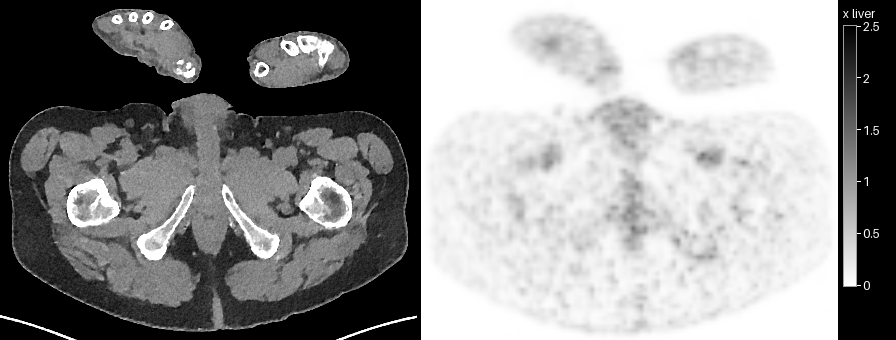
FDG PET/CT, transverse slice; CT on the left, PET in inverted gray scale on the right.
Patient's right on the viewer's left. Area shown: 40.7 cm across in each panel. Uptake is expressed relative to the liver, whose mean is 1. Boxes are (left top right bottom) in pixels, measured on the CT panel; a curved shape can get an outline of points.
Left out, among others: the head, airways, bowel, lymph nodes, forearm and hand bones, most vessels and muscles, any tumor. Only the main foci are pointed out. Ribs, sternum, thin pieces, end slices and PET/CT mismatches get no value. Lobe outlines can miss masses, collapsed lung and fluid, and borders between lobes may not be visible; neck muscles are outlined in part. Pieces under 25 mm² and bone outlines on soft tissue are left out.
The slice passes through the pelvis.
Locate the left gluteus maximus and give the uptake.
At (230 233 360 298); mean uptake 0.2 times the liver's.
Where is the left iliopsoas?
At (301 170 315 184).
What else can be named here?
Right iliopsoas: (104 176 110 183)
Left inferior pubic (ischiopubic) ramus and ischium: outline 224,184 241,211 254,224 278,236 277,251 270,257 254,254 250,242 225,204 221,192; mean uptake 0.4 times the liver's
Right gluteus maximus: (59 233 193 303); mean uptake 0.2 times the liver's
Right femur: (66 178 118 226); mean uptake 0.3 times the liver's
Left femur: (300 175 351 226); mean uptake 0.3 times the liver's
Right inferior pubic (ischiopubic) ramus and ischium: outline 191,184 192,200 170,233 163,257 160,260 145,257 138,246 139,236 157,229 169,219; mean uptake 0.3 times the liver's